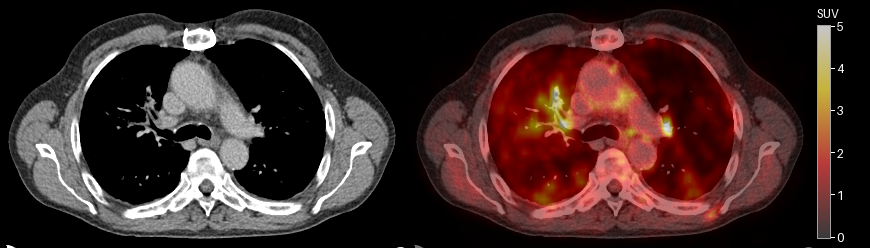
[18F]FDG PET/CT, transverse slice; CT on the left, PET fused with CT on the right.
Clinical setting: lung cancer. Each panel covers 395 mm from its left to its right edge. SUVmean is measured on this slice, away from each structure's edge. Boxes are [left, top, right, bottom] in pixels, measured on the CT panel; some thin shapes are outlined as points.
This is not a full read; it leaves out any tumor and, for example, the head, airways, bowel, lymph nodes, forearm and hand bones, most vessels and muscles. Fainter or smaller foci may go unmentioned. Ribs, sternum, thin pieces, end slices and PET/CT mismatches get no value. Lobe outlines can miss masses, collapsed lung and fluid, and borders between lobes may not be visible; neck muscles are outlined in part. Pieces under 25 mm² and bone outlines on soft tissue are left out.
Chest.
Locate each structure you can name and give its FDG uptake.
Structures:
- Lower lobe of the left lung: [235, 147, 322, 199]; mean SUV 1.0
- Lower lobe of the right lung: [89, 146, 188, 202]; mean SUV 1.2
- Upper lobe of the left lung: [206, 40, 324, 149]; mean SUV 0.8
- Upper lobe of the right lung: [80, 46, 187, 163] and [165, 141, 178, 149]; mean SUV 1.3
- Aorta: [172, 63, 216, 108] and [220, 138, 248, 169]; mean SUV 1.4
- Pulmonary artery: [220, 98, 251, 137]; mean SUV 1.3
- Left paraspinal muscles: [212, 206, 247, 225]; mean SUV 0.8
- Right paraspinal muscles: [169, 204, 202, 225]; mean SUV 0.8
- Left scapula: outline 364,141 370,143 369,147 353,158 351,169 343,182 314,211 318,200 333,190 348,171 352,147
- Right scapula: outline 37,144 46,144 53,150 62,180 79,197 89,202 94,212 61,182 56,163 50,157 43,156 36,147
- Sternum: [183, 28, 215, 49]
- Vertebrae (parts of two levels): [187, 149, 223, 173] and outline 210,177 220,178 223,190 242,204 242,210 236,210 219,197 212,196 215,183 and outline 193,178 202,178 197,185 200,196 193,196 182,207 174,211 170,210 173,204 192,187 and [200, 201, 214, 214]
- Right ribs: [85, 53, 116, 89] and [71, 121, 81, 160] and [83, 173, 107, 203] and outline 183,173 188,187 164,212 150,216 128,216 128,210 155,203 169,195 180,184
- Left ribs: [275, 44, 311, 82] and [325, 104, 335, 139] and [317, 155, 328, 186] and outline 228,175 239,190 253,199 299,206 285,214 245,206 226,189 224,179
There is a focus of increased uptake in the chest, left of the midline, next to the upper lobe of the left lung and the pulmonary artery (peak above the display maximum of SUV 5), at [254, 117, 264, 135]. Focal uptake in the right lung field, in or next to the upper lobe of the right lung, at [130, 84, 163, 133]: peak above the display maximum of SUV 5.